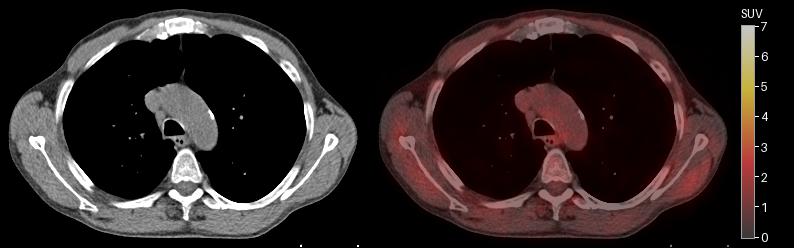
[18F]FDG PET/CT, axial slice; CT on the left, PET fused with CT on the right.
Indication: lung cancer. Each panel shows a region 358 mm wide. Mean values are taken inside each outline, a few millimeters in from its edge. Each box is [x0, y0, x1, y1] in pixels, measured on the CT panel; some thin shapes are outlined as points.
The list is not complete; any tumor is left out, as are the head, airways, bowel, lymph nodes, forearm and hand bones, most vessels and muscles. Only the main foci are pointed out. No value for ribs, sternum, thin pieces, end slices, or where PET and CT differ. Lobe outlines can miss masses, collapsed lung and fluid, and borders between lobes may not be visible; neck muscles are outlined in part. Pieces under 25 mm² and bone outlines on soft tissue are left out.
Thoracic level.
Lower lobe of the left lung [197, 145, 295, 201]: mean SUV 0.3. Upper lobe of the left lung [183, 35, 305, 157]: mean SUV 0.3. The upper lobe of the right lung is at [63, 37, 182, 197], mean SUV 0.3. The aorta is at [163, 85, 216, 148], mean SUV 1.1. Left paraspinal muscles, [192, 203, 221, 221], mean SUV 0.8. The right paraspinal muscles are at [149, 202, 181, 221], mean SUV 0.9. Left scapula: outline 328,134 334,135 337,143 320,158 307,178 282,199 282,194 296,185 319,158. Right scapula at outline 32,136 43,137 45,153 56,171 77,194 96,209 80,207 78,197 58,178 43,153 30,143 29,138. Sternum at [158, 17, 198, 38]. Vertebrae (parts of two levels), [172, 149, 201, 182] and [194, 189, 201, 194] and [169, 191, 202, 205] and [205, 199, 218, 207] and [183, 208, 188, 219], mean SUV 1.1. The right ribs are at [85, 43, 114, 67] and [57, 80, 73, 121] and [71, 163, 93, 190] and [117, 192, 160, 207]. The left ribs are at [245, 35, 268, 53] and [282, 62, 299, 82] and [305, 105, 313, 139] and outline 294,168 295,176 287,187 262,207 221,207 204,188 205,185 235,203 256,202 273,191.